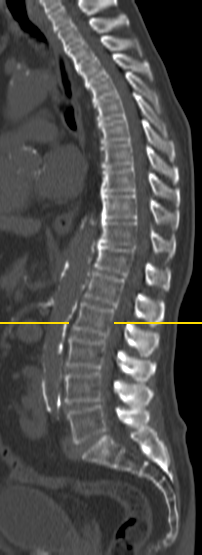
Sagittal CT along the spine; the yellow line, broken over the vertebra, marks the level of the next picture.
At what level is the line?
Level: L2.
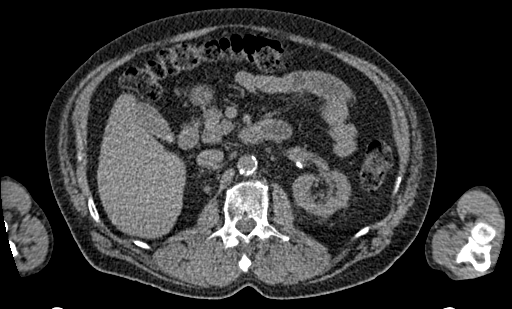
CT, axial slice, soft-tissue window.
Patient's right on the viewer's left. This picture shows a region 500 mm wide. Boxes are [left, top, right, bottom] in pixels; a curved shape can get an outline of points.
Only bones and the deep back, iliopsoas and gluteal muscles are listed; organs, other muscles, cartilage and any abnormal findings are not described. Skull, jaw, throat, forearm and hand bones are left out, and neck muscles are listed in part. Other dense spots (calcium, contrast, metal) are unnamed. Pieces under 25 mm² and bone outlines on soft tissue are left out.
Part of L1 at [240, 256, 250, 269]. The L2 vertebra is at [209, 181, 288, 246]. Left 12th rib: [355, 227, 368, 235]. Right 11th rib: [89, 198, 97, 220]. Right 12th rib: [134, 241, 146, 246]. The left deep back muscles are at [254, 239, 325, 281]. The right deep back muscles are at [160, 241, 239, 283]. The left psoas is at [272, 187, 291, 224]. Right psoas: [200, 199, 217, 229].